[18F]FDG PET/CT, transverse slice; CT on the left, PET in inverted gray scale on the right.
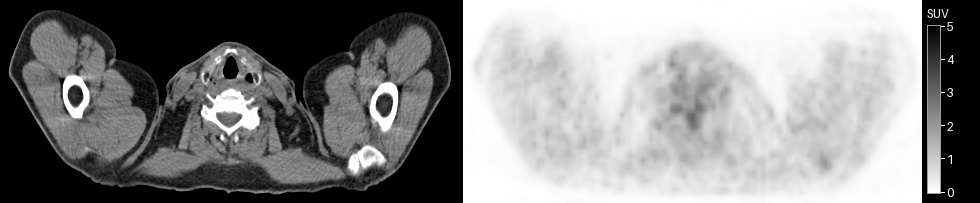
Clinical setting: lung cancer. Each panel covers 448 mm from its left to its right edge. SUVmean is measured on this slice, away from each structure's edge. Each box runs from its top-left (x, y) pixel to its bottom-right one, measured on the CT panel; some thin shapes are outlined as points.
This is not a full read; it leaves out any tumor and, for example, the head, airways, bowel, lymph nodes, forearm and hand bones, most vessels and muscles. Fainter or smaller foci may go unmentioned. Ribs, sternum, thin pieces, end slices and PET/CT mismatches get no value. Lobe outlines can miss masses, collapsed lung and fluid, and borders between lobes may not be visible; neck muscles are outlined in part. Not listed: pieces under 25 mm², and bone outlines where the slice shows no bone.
Middle of the neck.
| Structure | Location | Uptake |
|---|---|---|
| left clavicle | (348, 154) to (359, 173) | - |
| left humerus | (370, 82) to (397, 132) | SUVmean 0.9 |
| right humerus | (63, 75) to (88, 119) | SUVmean 0.7 |
| left scapula | (358, 146) to (384, 167) | SUVmean 1.2 |
| cervical vertebrae (parts of two levels) | (221, 89) to (239, 96) and (201, 94) to (259, 133) | SUVmean 1.4 |